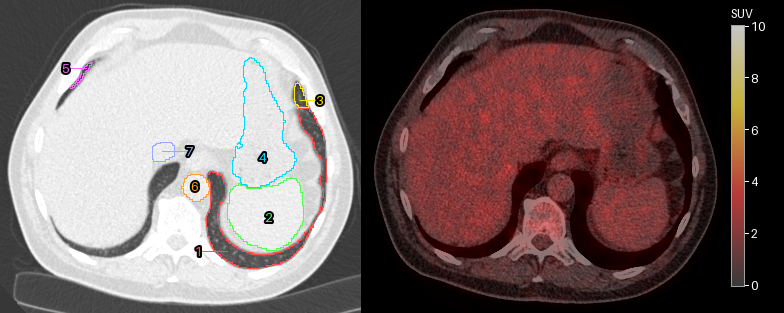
[18F]FDG PET/CT, axial view (lung window); CT on the left, PET fused with CT on the right.
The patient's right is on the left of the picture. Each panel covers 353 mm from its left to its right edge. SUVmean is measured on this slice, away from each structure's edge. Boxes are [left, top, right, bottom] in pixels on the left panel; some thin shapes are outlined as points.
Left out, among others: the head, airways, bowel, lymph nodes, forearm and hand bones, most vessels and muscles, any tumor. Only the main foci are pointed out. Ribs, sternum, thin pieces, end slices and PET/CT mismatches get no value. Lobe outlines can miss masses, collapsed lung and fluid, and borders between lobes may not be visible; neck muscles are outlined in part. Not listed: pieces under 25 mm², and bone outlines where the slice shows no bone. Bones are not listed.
Lower chest and upper abdomen.
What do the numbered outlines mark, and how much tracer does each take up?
1: left lower lobe, SUVmean about 0.6
2: spleen, SUVmean about 2.0
3: left upper lobe
4: stomach, SUVmean about 1.4
5: right middle lobe
6: aorta, SUVmean about 1.7
7: inferior vena cava, SUVmean about 2.0
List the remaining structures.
Liver: [38, 43, 249, 245]; SUVmean about 2.1
Right lower lobe: outline 175,162 179,163 176,177 152,203 151,224 137,247 115,256 95,256 70,247 61,238 58,232 76,245 95,249 112,248 131,239 143,227 149,213 149,186 153,175 164,165 and [58, 88, 71, 105]
Left deep back muscles: [180, 260, 239, 287]; SUVmean about 0.8
Right deep back muscles: [112, 257, 169, 282]; SUVmean about 0.9